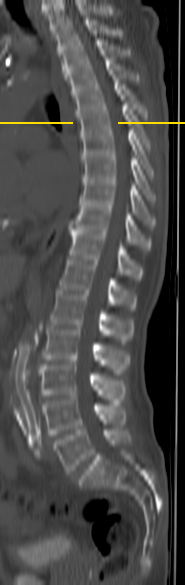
The yellow line on this side view shows where the following axial slice lies.
The line runs through the body of T6.
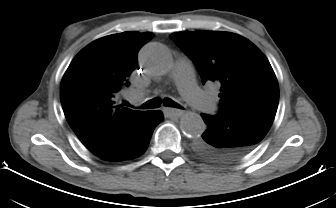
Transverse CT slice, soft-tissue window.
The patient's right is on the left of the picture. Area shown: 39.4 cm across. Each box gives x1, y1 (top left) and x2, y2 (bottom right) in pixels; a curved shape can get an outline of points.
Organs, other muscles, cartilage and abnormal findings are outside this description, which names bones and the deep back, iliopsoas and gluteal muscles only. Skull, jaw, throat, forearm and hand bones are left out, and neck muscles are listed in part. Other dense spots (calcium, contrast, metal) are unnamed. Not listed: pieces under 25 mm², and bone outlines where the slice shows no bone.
| Structure | Location |
|---|---|
| T6 vertebra | x1=154 y1=123 x2=179 y2=152 and x1=152 y1=160 x2=183 y2=174 |
| part of T7 | x1=154 y1=158 x2=161 y2=161 and x1=174 y1=157 x2=180 y2=161 |
| left 3rd rib | x1=222 y1=26 x2=239 y2=33 |
| left 4th rib | x1=269 y1=57 x2=282 y2=79 |
| left 5th rib | x1=274 y1=104 x2=284 y2=127 |
| left 6th rib | outline 260,145 267,145 252,164 235,168 245,156 |
| right 3rd rib | x1=97 y1=26 x2=118 y2=37 |
| right 4th rib | x1=56 y1=59 x2=70 y2=80 |
| right 5th rib | x1=54 y1=104 x2=63 y2=123 |
| right 6th rib | x1=69 y1=137 x2=89 y2=161 |
| right 7th rib | x1=144 y1=154 x2=152 y2=161 |
| sternum | x1=153 y1=20 x2=181 y2=32 |
| left scapula | outline 294,135 301,138 300,144 284,148 272,160 262,165 255,172 253,181 251,181 246,170 255,163 268,160 |
| right scapula | outline 36,134 44,136 53,143 74,164 87,168 89,171 84,180 81,181 79,172 53,146 34,143 31,138 |
| left deep back muscles | x1=172 y1=166 x2=201 y2=185 |
| right deep back muscles | x1=133 y1=167 x2=163 y2=186 |